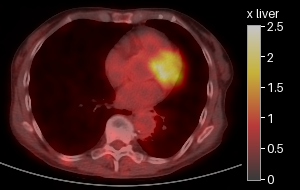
PET/CT with FDG, axial slice; fused image.
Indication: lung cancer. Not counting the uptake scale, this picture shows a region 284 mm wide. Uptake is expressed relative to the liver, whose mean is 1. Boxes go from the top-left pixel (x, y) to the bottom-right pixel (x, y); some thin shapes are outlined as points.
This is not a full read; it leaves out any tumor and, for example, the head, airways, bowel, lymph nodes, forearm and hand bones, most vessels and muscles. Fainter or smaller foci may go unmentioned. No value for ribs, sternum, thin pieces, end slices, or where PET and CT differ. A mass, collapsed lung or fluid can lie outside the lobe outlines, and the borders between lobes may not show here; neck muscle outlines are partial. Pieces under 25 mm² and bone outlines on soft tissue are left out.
Chest.
Anatomy and uptake:
Left lower lobe: (140, 101) to (201, 157); mean uptake 0.3 times the liver's
Right lower lobe: (29, 60) to (115, 154); mean uptake 0.2 times the liver's
Right middle lobe: (33, 19) to (130, 84); mean uptake 0.2 times the liver's
Left upper lobe: outline (148, 21) (174, 23) (183, 28) (199, 46) (206, 63) (205, 100) (200, 109) (181, 102) (164, 102) (174, 89) (183, 84) (186, 63) (181, 45) (164, 30) (148, 25); mean uptake 0.2 times the liver's
Myocardium: (152, 56) to (177, 85); peak uptake 2.2 times the liver's mean
Left atrium: (117, 81) to (161, 107); mean uptake 0.7 times the liver's
Right atrium: (102, 46) to (125, 84); mean uptake 0.7 times the liver's
Left ventricle: (150, 67) to (155, 74)
Right ventricle: (124, 30) to (171, 60); mean uptake 0.8 times the liver's
Aorta: (133, 113) to (155, 135) and (129, 59) to (145, 76); mean uptake 0.7 times the liver's
Left deep back muscles: (120, 158) to (150, 172); mean uptake 0.6 times the liver's
Right deep back muscles: (84, 156) to (112, 169)
Left scapula: (197, 126) to (213, 142)
Right scapula: (22, 122) to (32, 131)
Sternum: (111, 13) to (133, 22)
Vertebrae (parts of two levels): (92, 117) to (142, 162) and (114, 159) to (117, 169)
Right ribs: (31, 40) to (42, 57) and (23, 73) to (28, 87) and (26, 96) to (30, 111) and (33, 122) to (42, 140) and (62, 155) to (81, 160)
Left ribs: (175, 20) to (184, 27) and (203, 49) to (211, 65) and (207, 82) to (212, 98) and (199, 109) to (205, 125) and (177, 137) to (191, 157) and (141, 154) to (164, 163)